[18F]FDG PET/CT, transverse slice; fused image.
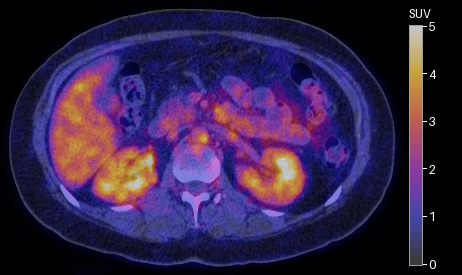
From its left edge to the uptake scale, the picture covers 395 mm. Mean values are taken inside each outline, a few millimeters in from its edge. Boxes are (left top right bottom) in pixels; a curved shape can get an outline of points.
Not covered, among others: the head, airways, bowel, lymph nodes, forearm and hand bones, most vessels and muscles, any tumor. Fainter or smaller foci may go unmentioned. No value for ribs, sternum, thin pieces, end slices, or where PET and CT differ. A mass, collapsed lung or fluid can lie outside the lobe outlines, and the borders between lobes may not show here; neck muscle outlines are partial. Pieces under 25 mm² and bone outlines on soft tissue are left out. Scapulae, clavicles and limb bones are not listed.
Abdominal level.
Left kidney, (236 147 304 205), mean SUV 3.7. Right kidney, (91 147 156 202), mean SUV 3.7. Liver (48 55 119 189): mean SUV 2.9. Pancreas (159 92 196 125): mean SUV 2.0. Stomach with its contents: (222 44 244 59). The aorta is at (191 126 209 143), mean SUV 3.0. IVC at (167 127 181 139). The left paraspinal muscles are at (201 198 269 236), mean SUV 0.8. The right paraspinal muscles are at (114 201 190 237), mean SUV 0.8. The left psoas muscle is at (219 172 227 186). Right psoas muscle: (162 167 172 186). The vertebra is at (174 160 220 182) and (182 192 207 225) and (214 193 220 202). Right ribs at (60 184 78 205) and (111 206 130 209). The left ribs are at (325 186 341 203) and (264 210 283 216).
Increased uptake in or close to the left kidney lies at (277 157 294 179); peak above the display maximum of SUV 5. Increased uptake in or close to the right kidney lies at (103 184 111 189), (125 171 143 189) and (141 155 152 169); highest among them: peak above the display maximum of SUV 5.